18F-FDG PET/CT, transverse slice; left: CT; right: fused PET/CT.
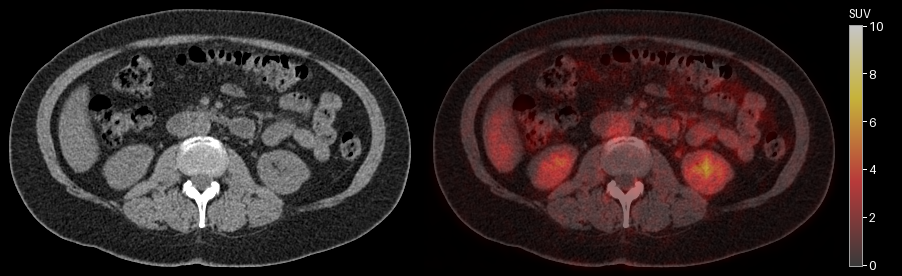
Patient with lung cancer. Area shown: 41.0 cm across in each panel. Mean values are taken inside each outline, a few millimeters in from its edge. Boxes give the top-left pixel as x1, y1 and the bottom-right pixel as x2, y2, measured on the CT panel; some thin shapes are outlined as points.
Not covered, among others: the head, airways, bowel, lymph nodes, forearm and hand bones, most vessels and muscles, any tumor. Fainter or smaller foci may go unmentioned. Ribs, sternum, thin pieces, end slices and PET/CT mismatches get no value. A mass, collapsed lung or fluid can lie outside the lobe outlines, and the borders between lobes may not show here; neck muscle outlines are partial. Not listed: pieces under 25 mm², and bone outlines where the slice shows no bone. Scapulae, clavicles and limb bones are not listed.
The slice passes through the abdomen.
The left kidney is at x1=257 y1=150 x2=308 y2=194, SUVmean 3.4. Right kidney x1=103 y1=144 x2=153 y2=188: SUVmean 2.8. Liver, x1=58 y1=86 x2=97 y2=171, SUVmean 1.8. The aorta is at x1=192 y1=120 x2=210 y2=134, SUVmean 2.6. Inferior vena cava at x1=175 y1=124 x2=193 y2=137. Left deep back muscles x1=209 y1=193 x2=274 y2=229: SUVmean 0.7. Right deep back muscles, x1=127 y1=193 x2=196 y2=228, SUVmean 0.8. Left psoas x1=228 y1=150 x2=251 y2=185: SUVmean 1.0. Right psoas, x1=154 y1=147 x2=174 y2=182, SUVmean 0.9. The vertebrae (parts of two levels) are at x1=183 y1=136 x2=220 y2=149 and x1=183 y1=181 x2=191 y2=191 and x1=212 y1=181 x2=219 y2=192 and outline 189,187 193,187 200,195 211,187 214,190 213,197 205,203 203,209 202,226 200,226 200,209 197,201 186,194.
On PET there is increased uptake at x1=270 y1=157 x2=289 y2=178, in or next to the left kidney (peak SUV 6.2 in this picture).